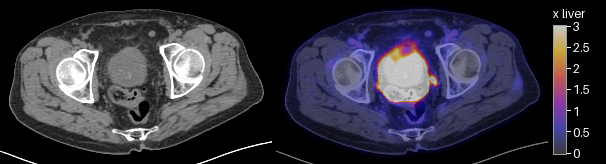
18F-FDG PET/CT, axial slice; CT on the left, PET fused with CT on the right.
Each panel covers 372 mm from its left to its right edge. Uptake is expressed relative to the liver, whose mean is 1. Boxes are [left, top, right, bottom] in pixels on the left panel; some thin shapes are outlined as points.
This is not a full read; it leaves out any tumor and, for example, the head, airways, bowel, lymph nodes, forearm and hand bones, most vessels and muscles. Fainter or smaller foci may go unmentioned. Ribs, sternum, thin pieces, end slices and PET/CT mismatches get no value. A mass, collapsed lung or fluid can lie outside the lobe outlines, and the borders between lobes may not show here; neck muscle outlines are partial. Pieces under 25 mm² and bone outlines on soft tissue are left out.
The slice passes through the pelvis.
The urinary bladder is at [108, 48, 145, 86], peak above 3 times the liver's mean, the top of the scale. Left external iliac or femoral artery: [176, 30, 181, 35]. Right external iliac or femoral artery: [71, 38, 78, 44]. The left external iliac or femoral vein is at [168, 33, 176, 42]. Right external iliac or femoral vein at [79, 41, 86, 47]. Left gluteus maximus, outline 240,83 244,86 244,93 235,103 206,116 185,130 166,136 158,134 161,126 172,116 191,106 219,98 231,92, mean uptake 0.2 times the liver's. Right gluteus maximus, outline 25,95 44,108 94,120 106,127 117,138 114,141 104,141 36,119 24,107, mean uptake 0.2 times the liver's. Left gluteus medius [205, 53, 237, 97]: mean uptake 0.2 times the liver's. Right gluteus medius, [22, 66, 53, 104], mean uptake 0.2 times the liver's. Left gluteus minimus, outline 216,47 221,49 217,73 208,86 193,93 209,73, mean uptake 0.2 times the liver's. The right gluteus minimus is at outline 43,71 47,78 66,95 66,98 57,96 43,84 41,79. Left iliopsoas [181, 29, 205, 45]: mean uptake 0.3 times the liver's. The right iliopsoas is at [48, 40, 74, 52], mean uptake 0.3 times the liver's. Left ilium and acetabulum, [159, 43, 201, 98], mean uptake 0.4 times the liver's. Right ilium and acetabulum [61, 49, 98, 102]: mean uptake 0.4 times the liver's. Sacrum [112, 126, 157, 139]: mean uptake 0.4 times the liver's. Left femur, [173, 47, 205, 79], mean uptake 0.1 times the liver's. Right femur, [55, 56, 86, 87], mean uptake 0.1 times the liver's.
Increased uptake in or close to the urinary bladder lies at [101, 47, 160, 101]; peak above 3 times the liver's mean, the top of the scale. The bladder's uptake reaches beyond its CT outline.